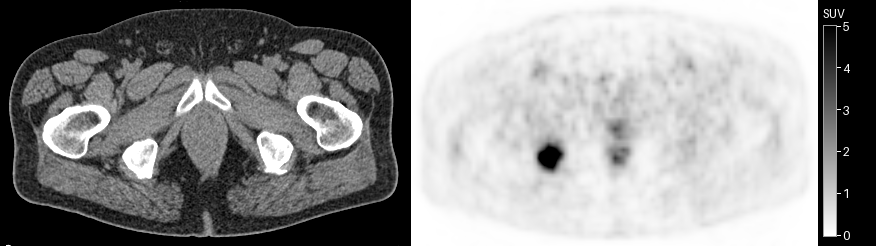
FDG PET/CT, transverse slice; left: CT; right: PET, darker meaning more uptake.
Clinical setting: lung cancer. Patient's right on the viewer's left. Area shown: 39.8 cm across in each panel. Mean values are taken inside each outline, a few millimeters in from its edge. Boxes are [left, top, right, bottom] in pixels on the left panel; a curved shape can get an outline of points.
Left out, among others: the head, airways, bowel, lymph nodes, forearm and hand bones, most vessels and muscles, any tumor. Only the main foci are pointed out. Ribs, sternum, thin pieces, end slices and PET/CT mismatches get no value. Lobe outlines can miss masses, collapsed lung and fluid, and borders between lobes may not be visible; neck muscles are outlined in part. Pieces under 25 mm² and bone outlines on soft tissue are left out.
Pelvic level.
Left gluteus maximus, [231, 148, 372, 215], SUVmean about 0.5. The right gluteus maximus is at [42, 159, 179, 218], SUVmean about 0.5. Left iliopsoas, [289, 63, 319, 90], SUVmean about 0.8. Right iliopsoas [86, 74, 113, 101]: SUVmean about 0.7. The left ischium is at [256, 131, 292, 173], SUVmean about 1.0. Left pubic bone, [206, 79, 232, 113], SUVmean about 1.2. The right ischium is at [123, 139, 157, 178], overlapped by the focus. Right pubic bone [175, 79, 202, 115]: SUVmean about 1.1. The left femur is at [296, 95, 361, 150], SUVmean about 0.5. Right femur [43, 104, 110, 158]: SUVmean about 0.5.
Focal uptake in the right ischium, at [127, 145, 150, 168]: peak over SUV 5, where the scale ends.